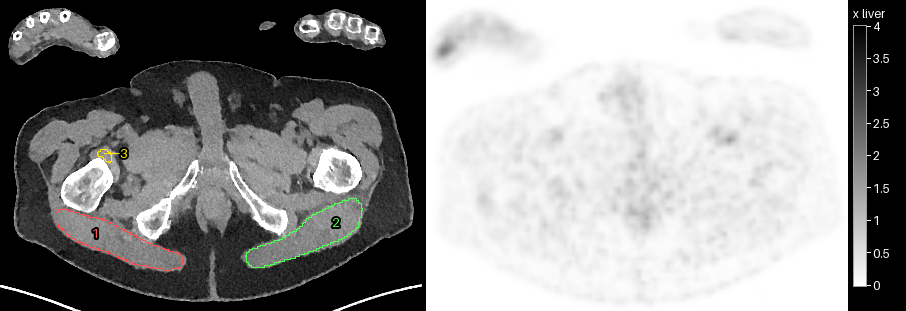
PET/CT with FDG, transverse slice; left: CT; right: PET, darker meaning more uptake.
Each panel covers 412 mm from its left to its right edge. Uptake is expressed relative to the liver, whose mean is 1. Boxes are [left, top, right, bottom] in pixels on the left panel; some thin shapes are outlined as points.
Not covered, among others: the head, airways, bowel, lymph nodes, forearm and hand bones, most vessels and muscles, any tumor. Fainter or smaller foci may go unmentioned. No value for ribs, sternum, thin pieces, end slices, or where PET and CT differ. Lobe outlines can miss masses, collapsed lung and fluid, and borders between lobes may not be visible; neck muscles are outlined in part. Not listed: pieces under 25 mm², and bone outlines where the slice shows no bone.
The slice passes through the pelvis.
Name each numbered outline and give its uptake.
1: right gluteus maximus, about 0.2 x liver
2: left gluteus maximus, about 0.3 x liver
3: right iliopsoas muscle
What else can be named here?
Left iliopsoas muscle: [312, 149, 319, 156]
Left ischiopubic ramus and ischium: outline 229,162 237,167 246,186 264,204 285,211 288,221 282,233 264,229 256,221 230,178; about 0.3 x liver
Right ischiopubic ramus and ischium: outline 193,161 197,161 197,172 188,190 171,205 166,219 168,227 156,239 147,238 138,229 138,214 168,197; about 0.2 x liver
Left femur: [313, 147, 361, 193]; about 0.3 x liver
Right femur: [61, 157, 113, 212]; about 0.2 x liver